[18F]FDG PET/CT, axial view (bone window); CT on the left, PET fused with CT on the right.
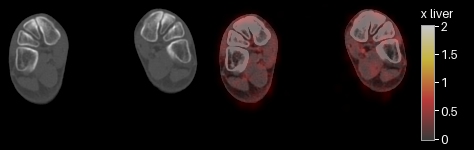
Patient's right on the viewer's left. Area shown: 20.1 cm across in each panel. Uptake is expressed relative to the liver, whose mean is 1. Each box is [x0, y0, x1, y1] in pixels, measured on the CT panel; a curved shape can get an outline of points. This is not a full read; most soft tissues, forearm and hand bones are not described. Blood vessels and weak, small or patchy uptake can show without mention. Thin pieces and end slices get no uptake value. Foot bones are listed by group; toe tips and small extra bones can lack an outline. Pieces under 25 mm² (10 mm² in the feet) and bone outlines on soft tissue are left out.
The slice passes through the ankles or feet.
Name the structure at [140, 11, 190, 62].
Left tarsal bones, mean uptake 0.1 times the liver's.
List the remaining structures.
Right tarsal bones: [15, 16, 59, 71]; mean uptake 0.1 times the liver's